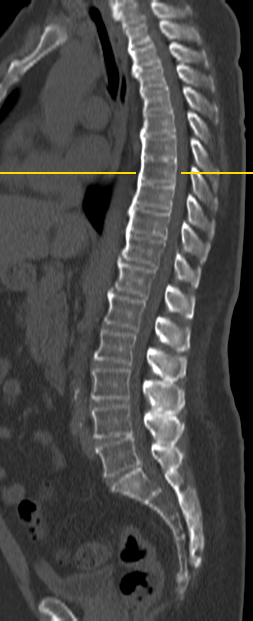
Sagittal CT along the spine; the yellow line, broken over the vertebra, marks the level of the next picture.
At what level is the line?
The line runs through the body of T8.
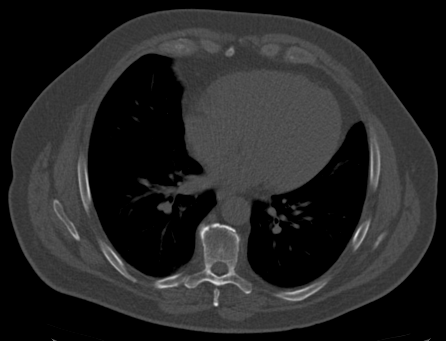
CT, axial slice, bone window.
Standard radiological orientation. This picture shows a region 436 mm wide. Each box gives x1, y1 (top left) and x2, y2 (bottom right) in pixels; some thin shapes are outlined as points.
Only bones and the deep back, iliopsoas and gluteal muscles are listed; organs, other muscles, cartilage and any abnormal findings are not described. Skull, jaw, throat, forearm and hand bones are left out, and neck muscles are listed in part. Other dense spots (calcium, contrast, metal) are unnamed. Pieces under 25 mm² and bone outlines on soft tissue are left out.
[{"structure": "part of T7", "location": "x1=214 y1=289 x2=219 y2=305"}, {"structure": "T8 vertebra", "location": "x1=185 y1=224 x2=252 y2=292"}, {"structure": "left 6th rib", "location": "x1=370 y1=136 x2=379 y2=191"}, {"structure": "left 7th rib", "location": "x1=351 y1=221 x2=369 y2=251"}, {"structure": "left 8th rib", "location": "outline 323,280 325,282 304,299 289,300 274,294 295,292"}, {"structure": "right 6th rib", "location": "x1=79 y1=160 x2=90 y2=215"}, {"structure": "right 7th rib", "location": "outline 102,243 115,253 124,264 127,274 135,278 135,282 123,276 109,262 100,245"}, {"structure": "right 8th rib", "location": "x1=156 y1=273 x2=187 y2=288"}, {"structure": "left scapula", "location": "x1=375 y1=234 x2=383 y2=245"}, {"structure": "right scapula", "location": "x1=53 y1=200 x2=78 y2=239"}, {"structure": "left deep back muscles", "location": "x1=222 y1=287 x2=262 y2=312"}, {"structure": "right deep back muscles", "location": "x1=166 y1=286 x2=210 y2=305"}]